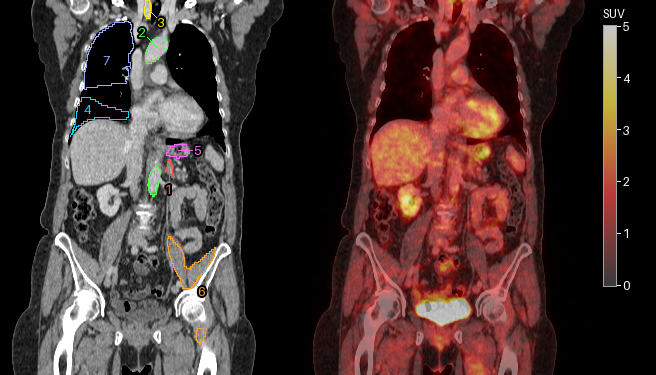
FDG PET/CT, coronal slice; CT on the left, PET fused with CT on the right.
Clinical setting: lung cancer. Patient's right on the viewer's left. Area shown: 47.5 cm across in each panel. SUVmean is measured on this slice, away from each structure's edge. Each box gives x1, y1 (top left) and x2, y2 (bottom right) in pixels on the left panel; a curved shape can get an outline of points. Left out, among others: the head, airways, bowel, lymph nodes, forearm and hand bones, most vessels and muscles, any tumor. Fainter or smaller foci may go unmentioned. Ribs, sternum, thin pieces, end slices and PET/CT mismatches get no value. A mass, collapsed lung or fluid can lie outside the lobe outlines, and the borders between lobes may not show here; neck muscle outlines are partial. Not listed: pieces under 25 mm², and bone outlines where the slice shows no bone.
The plane lies in the middle of the trunk.
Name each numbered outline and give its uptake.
1: left adrenal gland
2: aorta, SUVmean 1.6, below the liver
3: right thyroid lobe, SUVmean 1.8, below the liver
4: right lower lobe, SUVmean 0.2, well below the liver
5: stomach, SUVmean 3.0, above the liver
6: left iliopsoas, SUVmean 1.0
7: right upper lobe, SUVmean 0.4, well below the liver
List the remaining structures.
Urinary bladder: x1=115 y1=306 x2=165 y2=321; peak above SUV 5, the top of the scale
Right kidney: x1=96 y1=184 x2=120 y2=216; SUVmean 3.1, above the liver
Liver: x1=70 y1=120 x2=130 y2=185 and x1=141 y1=148 x2=142 y2=153; SUVmean 2.3
Left lower lobe: x1=199 y1=120 x2=224 y2=149 and x1=167 y1=139 x2=172 y2=143
Right middle lobe: x1=82 y1=84 x2=128 y2=110; SUVmean 0.4, well below the liver
Left upper lobe: x1=167 y1=24 x2=219 y2=119; SUVmean 0.4, well below the liver
Pancreas: x1=175 y1=172 x2=186 y2=181
Spleen: x1=206 y1=146 x2=223 y2=171; SUVmean 1.9, below the liver
Left thyroid lobe: x1=160 y1=0 x2=169 y2=14
Myocardium: outline 173,94 187,94 196,99 203,109 203,123 195,132 186,136 173,134 160,123 160,114 170,126 176,129 190,129 196,125 199,119 199,112 189,100 186,98 171,98; SUVmean 1.9, below the liver
Left atrium: x1=146 y1=94 x2=152 y2=102 and x1=159 y1=107 x2=161 y2=111
Right atrium: x1=131 y1=103 x2=158 y2=126; SUVmean 1.6, below the liver
Left ventricle: x1=160 y1=99 x2=198 y2=128; SUVmean 2.5, similar to the liver
Left common iliac artery: x1=145 y1=246 x2=156 y2=250
Left iliac artery: x1=176 y1=279 x2=180 y2=286
Right iliac artery: x1=131 y1=246 x2=137 y2=254 and x1=106 y1=266 x2=111 y2=276
Left common iliac vein: x1=136 y1=236 x2=146 y2=246
Left external iliac vein: x1=171 y1=285 x2=178 y2=293
Right common iliac vein: x1=127 y1=234 x2=135 y2=243
Right iliac vein: x1=104 y1=277 x2=109 y2=288
Inferior vena cava: x1=126 y1=118 x2=146 y2=200 and x1=132 y1=219 x2=136 y2=228; SUVmean 1.8, below the liver
Portal and splenic vein: x1=175 y1=169 x2=178 y2=171
Pulmonary artery: x1=149 y1=66 x2=166 y2=83; SUVmean 1.9, below the liver
Left gluteus medius: x1=221 y1=259 x2=236 y2=306; SUVmean 1.0
Right gluteus medius: x1=41 y1=249 x2=61 y2=305; SUVmean 1.0
Left gluteus minimus: x1=211 y1=264 x2=222 y2=308; SUVmean 0.9
Right gluteus minimus: x1=59 y1=253 x2=71 y2=303; SUVmean 1.1
Right iliopsoas: outline 123,212 128,214 128,218 126,219 125,230 123,231 119,248 109,267 95,284 86,275 77,260 73,252 72,242 75,242 91,259 97,261 105,232 112,224 112,221; SUVmean 0.9
Left ilium and acetabulum: outline 221,242 227,244 230,252 217,262 214,273 206,287 205,297 203,299 192,299 176,316 174,302 178,294 196,286 213,260 216,249; SUVmean 0.9
Left inferior pubic (ischiopubic) ramus: x1=152 y1=330 x2=159 y2=342
Right ilium and acetabulum: outline 58,232 64,232 69,238 69,243 78,265 100,292 104,300 102,316 99,307 96,306 94,301 79,299 75,295 76,285 70,259 62,247 54,243; SUVmean 1.1
Right inferior pubic (ischiopubic) ramus: x1=115 y1=330 x2=122 y2=344
Left clavicle: x1=185 y1=0 x2=195 y2=8
Right clavicle: x1=112 y1=0 x2=122 y2=5
Left femur: x1=182 y1=300 x2=205 y2=321 and x1=197 y1=343 x2=215 y2=374; SUVmean 0.7
Right femur: x1=54 y1=296 x2=98 y2=374; SUVmean 0.7
Left humerus: x1=234 y1=0 x2=242 y2=5
Right humerus: x1=70 y1=0 x2=88 y2=14; SUVmean 0.7
Vertebrae (parts of two levels): x1=141 y1=204 x2=147 y2=205 and x1=137 y1=212 x2=149 y2=220
Right ribs: x1=116 y1=17 x2=125 y2=21 and x1=99 y1=24 x2=106 y2=31 and x1=90 y1=34 x2=95 y2=38 and x1=84 y1=45 x2=89 y2=51 and x1=82 y1=64 x2=84 y2=70 and x1=79 y1=82 x2=83 y2=91 and x1=74 y1=97 x2=78 y2=108 and x1=70 y1=118 x2=74 y2=126 and x1=65 y1=135 x2=67 y2=141 and x1=65 y1=159 x2=67 y2=168
Left ribs: x1=182 y1=21 x2=190 y2=23 and x1=198 y1=26 x2=207 y2=33 and x1=208 y1=41 x2=212 y2=46 and x1=212 y1=58 x2=215 y2=65 and x1=215 y1=75 x2=219 y2=83 and x1=216 y1=92 x2=220 y2=100 and x1=218 y1=109 x2=223 y2=117 and x1=222 y1=129 x2=226 y2=136 and x1=225 y1=146 x2=228 y2=156
On PET there is increased uptake at x1=115 y1=298 x2=167 y2=323, in or next to the urinary bladder (peak above SUV 5, the top of the scale). Increased uptake in or close to the right kidney lies at x1=102 y1=197 x2=108 y2=203; peak SUV 4.7 in this picture.